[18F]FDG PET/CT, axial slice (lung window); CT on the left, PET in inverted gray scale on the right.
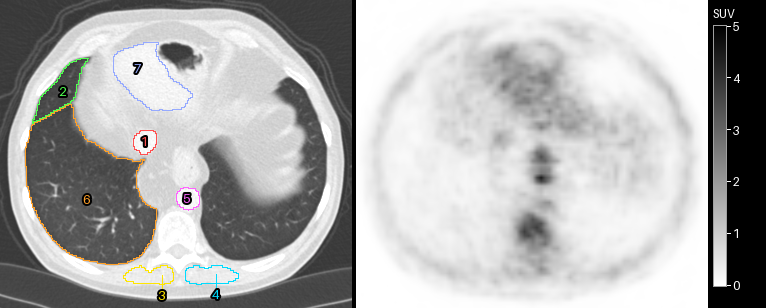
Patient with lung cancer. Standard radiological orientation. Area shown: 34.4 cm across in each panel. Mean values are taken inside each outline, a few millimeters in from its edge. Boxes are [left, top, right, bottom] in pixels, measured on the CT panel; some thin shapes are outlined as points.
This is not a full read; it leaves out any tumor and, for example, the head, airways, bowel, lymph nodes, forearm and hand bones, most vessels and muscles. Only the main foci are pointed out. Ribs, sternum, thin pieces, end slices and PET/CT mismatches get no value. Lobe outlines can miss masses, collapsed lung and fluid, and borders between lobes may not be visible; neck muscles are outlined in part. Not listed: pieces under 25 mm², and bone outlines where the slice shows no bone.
Lower chest and upper abdomen.
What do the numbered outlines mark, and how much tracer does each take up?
1: inferior vena cava, SUVmean 1.4
2: right middle lobe, SUVmean 0.3
3: right deep back muscles, SUVmean 1.0
4: left deep back muscles, SUVmean 0.9
5: aorta, SUVmean 1.4
6: right lower lobe, SUVmean 0.3
7: liver, SUVmean 1.9
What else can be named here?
Left lower lobe: [199, 78, 325, 260]; SUVmean 0.3
Stomach: [156, 38, 207, 92]; SUVmean 1.4
Vertebra: [159, 211, 195, 249] and outline 162,253 174,259 196,255 204,263 189,261 177,272 172,264 162,261 153,264 148,269 148,265; SUVmean 2.9
Right ribs: [37, 72, 58, 93] and [20, 127, 28, 147] and [23, 187, 31, 217] and [63, 253, 101, 272]
Left ribs: [283, 67, 307, 87] and [322, 122, 330, 144] and [317, 184, 329, 217] and [242, 255, 284, 271]